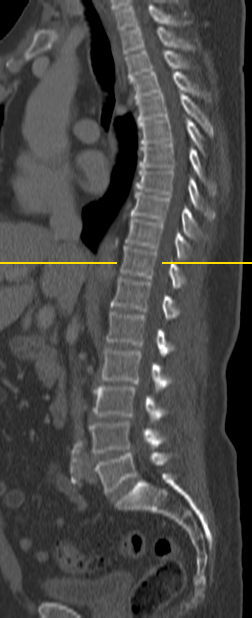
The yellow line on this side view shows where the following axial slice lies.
The line runs through the body of T11.
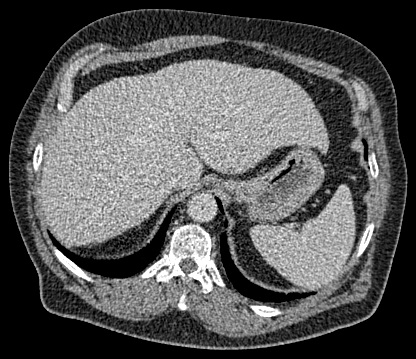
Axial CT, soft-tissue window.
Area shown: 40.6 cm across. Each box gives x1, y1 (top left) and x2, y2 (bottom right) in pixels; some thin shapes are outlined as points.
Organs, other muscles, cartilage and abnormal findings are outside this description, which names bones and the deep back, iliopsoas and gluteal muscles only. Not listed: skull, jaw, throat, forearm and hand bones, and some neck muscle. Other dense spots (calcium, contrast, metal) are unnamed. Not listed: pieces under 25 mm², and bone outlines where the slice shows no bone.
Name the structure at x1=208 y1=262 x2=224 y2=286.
Left 11th rib.
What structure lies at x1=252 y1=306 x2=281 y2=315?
Left 10th rib.
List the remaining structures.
Right deep back muscles: x1=101 y1=281 x2=179 y2=315
Right 10th rib: x1=54 y1=250 x2=88 y2=280
Right 11th rib: x1=140 y1=256 x2=168 y2=277
Part of T10: x1=178 y1=296 x2=185 y2=309
Left 8th rib: x1=369 y1=153 x2=378 y2=175
Right 9th rib: x1=34 y1=144 x2=42 y2=167
Left deep back muscles: x1=189 y1=287 x2=253 y2=330
T11 vertebra: x1=157 y1=225 x2=211 y2=292
Left 9th rib: x1=359 y1=224 x2=373 y2=253